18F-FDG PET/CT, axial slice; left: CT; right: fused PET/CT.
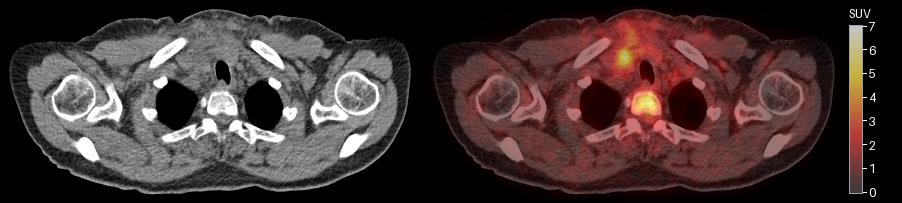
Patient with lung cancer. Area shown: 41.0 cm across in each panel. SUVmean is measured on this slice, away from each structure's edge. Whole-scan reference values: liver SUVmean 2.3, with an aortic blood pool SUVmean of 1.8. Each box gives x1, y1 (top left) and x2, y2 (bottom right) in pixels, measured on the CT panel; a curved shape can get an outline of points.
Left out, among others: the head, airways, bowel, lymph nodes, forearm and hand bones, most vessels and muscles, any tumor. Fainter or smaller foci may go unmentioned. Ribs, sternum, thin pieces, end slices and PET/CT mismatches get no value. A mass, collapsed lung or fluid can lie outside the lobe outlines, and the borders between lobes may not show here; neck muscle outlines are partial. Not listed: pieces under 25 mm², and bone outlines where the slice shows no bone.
The slice passes through the thoracic inlet.
On this slice:
Left upper lobe: x1=245 y1=83 x2=281 y2=127; SUVmean 0.6, well below the liver
Right upper lobe: x1=157 y1=83 x2=195 y2=127; SUVmean 0.6, well below the liver
Left thyroid lobe: x1=220 y1=44 x2=237 y2=66; SUVmean 2.2, similar to the liver
Right thyroid lobe: x1=206 y1=44 x2=219 y2=61
Left deep back muscles: x1=226 y1=136 x2=252 y2=159; SUVmean 1.0
Right deep back muscles: x1=186 y1=136 x2=216 y2=161; SUVmean 1.2
Left clavicle: outline 254,41 261,42 273,50 284,68 282,70 276,67 260,54 252,45; SUVmean 1.0
Right clavicle: outline 178,39 184,41 182,46 150,70 149,64 153,57; SUVmean 1.1
Left humerus: x1=334 y1=71 x2=378 y2=115; SUVmean 0.6
Right humerus: x1=52 y1=75 x2=95 y2=121; SUVmean 0.7
Left scapula: x1=311 y1=99 x2=349 y2=122 and x1=340 y1=132 x2=369 y2=155; SUVmean 1.0
Right scapula: x1=85 y1=85 x2=121 y2=121 and x1=72 y1=137 x2=97 y2=159; SUVmean 1.0
Vertebrae (parts of two levels): x1=208 y1=93 x2=236 y2=115 and x1=191 y1=119 x2=215 y2=138 and x1=230 y1=120 x2=253 y2=142
Right ribs: x1=154 y1=77 x2=167 y2=87 and x1=201 y1=99 x2=205 y2=106 and x1=143 y1=108 x2=156 y2=119 and x1=163 y1=126 x2=194 y2=141
Left ribs: x1=270 y1=79 x2=279 y2=89 and x1=283 y1=108 x2=295 y2=119 and x1=246 y1=125 x2=282 y2=141
Focal uptake in the lower neck or upper chest, right of the midline, next to the right thyroid lobe, at x1=192 y1=28 x2=212 y2=68: peak SUV 6.1 in this picture. There is a focus of increased uptake in the spine (peak SUV 5.6 in this picture), at x1=211 y1=91 x2=231 y2=109. There is a focus of increased uptake in the lower neck or upper chest, near the midline, next to the spine (peak SUV 3.6 in this picture), at x1=220 y1=113 x2=228 y2=116. At the edge of a vertebra, degenerative change or muscle can take up FDG; infection, inflammation or a tumor can look the same.